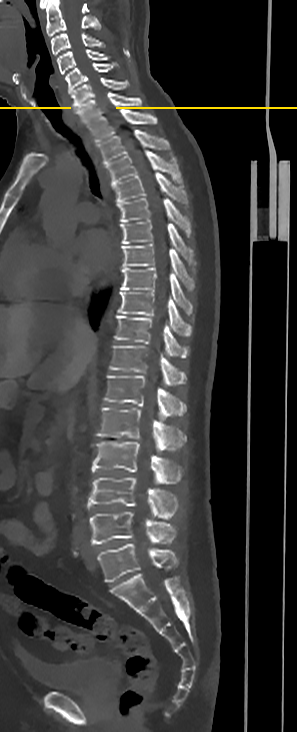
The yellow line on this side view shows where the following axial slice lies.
Level: C7.
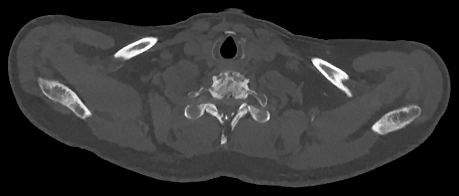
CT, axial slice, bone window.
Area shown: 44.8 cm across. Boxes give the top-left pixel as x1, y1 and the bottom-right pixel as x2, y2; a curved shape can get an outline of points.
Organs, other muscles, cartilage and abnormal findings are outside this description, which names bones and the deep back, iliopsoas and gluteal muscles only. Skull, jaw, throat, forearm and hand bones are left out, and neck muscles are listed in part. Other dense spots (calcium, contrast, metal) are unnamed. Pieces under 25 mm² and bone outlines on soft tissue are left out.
| Structure | Location |
|---|---|
| C7 | outline 225,76 246,79 250,90 266,96 266,104 262,106 252,93 243,98 219,99 209,90 202,90 188,96 201,88 211,87 213,77 and x1=233 y1=111 x2=246 y2=124 |
| part of T1 | x1=184 y1=104 x2=217 y2=119 and x1=238 y1=104 x2=269 y2=124 |
| left clavicle | outline 310,56 321,57 346,73 349,77 346,86 356,91 356,95 351,95 328,79 314,66 |
| right clavicle | x1=115 y1=36 x2=158 y2=60 |
| left scapula | x1=371 y1=104 x2=419 y2=136 |
| right scapula | outline 43,68 48,71 50,79 71,88 80,97 91,111 92,119 82,119 69,107 44,93 |
| left paraspinal muscles | x1=232 y1=120 x2=265 y2=151 |
| right paraspinal muscles | x1=186 y1=118 x2=217 y2=147 |